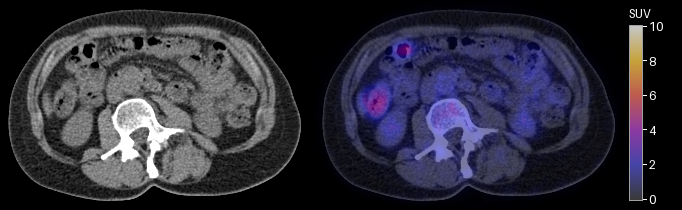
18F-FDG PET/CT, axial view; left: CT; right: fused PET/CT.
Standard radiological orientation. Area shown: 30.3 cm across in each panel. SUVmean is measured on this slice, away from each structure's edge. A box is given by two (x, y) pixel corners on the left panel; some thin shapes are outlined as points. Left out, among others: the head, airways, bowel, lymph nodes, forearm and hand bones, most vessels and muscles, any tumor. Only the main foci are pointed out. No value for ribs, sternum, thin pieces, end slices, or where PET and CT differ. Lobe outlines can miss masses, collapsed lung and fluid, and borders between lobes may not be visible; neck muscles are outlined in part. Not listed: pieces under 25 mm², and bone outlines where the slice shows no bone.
The slice passes through the abdomen.
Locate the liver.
At (43, 93)-(51, 114).
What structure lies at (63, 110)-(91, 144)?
Right kidney, SUVmean about 1.8.
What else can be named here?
Left deep back muscles: (158, 136)-(206, 181); SUVmean about 0.6
Left psoas: (158, 98)-(190, 126); SUVmean about 0.8
Vertebrae (parts of two levels): outline (129, 99) (143, 99) (150, 105) (161, 127) (180, 130) (160, 141) (154, 137) (147, 140) (151, 134) (148, 126) (135, 127) (128, 135) (133, 144) (125, 160) (121, 160) (123, 151) (119, 149) (101, 158) (121, 141) (114, 115) (118, 105) and (151, 141)-(159, 155) and (131, 150)-(137, 157) and (147, 158)-(157, 177); SUVmean about 2.3
Inferior vena cava: (107, 87)-(122, 101)
Left kidney: (195, 115)-(219, 135); SUVmean about 1.8
Right psoas: (98, 110)-(116, 146); SUVmean about 0.8
Right deep back muscles: (86, 158)-(143, 186); SUVmean about 0.7
Aorta: (123, 78)-(139, 94); SUVmean about 1.7
Further areas of uptake in the abdomen or pelvis: (58, 98)-(68, 108); peak SUV 4.5 in this picture.